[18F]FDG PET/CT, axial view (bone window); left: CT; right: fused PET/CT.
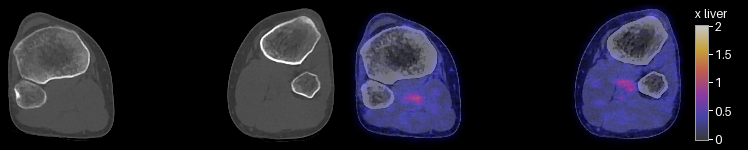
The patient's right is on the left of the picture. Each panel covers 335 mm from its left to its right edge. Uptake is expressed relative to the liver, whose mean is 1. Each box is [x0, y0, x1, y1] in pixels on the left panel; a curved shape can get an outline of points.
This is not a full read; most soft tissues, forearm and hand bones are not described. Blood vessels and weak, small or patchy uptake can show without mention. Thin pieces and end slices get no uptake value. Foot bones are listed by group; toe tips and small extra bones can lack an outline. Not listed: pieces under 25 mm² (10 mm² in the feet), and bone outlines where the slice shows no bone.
Level of the knees.
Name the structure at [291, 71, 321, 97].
Left fibula, about 0.1 x liver.
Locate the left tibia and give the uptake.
At [260, 15, 321, 64]; about 0.1 x liver.
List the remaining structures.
Right tibia: [13, 26, 90, 85]; about 0.1 x liver
Right fibula: [15, 80, 46, 108]; about 0.1 x liver